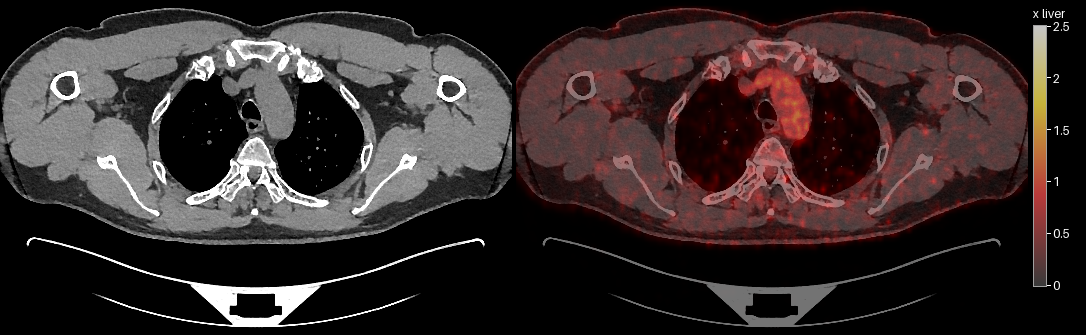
PET/CT with FDG, axial slice; CT on the left, PET fused with CT on the right.
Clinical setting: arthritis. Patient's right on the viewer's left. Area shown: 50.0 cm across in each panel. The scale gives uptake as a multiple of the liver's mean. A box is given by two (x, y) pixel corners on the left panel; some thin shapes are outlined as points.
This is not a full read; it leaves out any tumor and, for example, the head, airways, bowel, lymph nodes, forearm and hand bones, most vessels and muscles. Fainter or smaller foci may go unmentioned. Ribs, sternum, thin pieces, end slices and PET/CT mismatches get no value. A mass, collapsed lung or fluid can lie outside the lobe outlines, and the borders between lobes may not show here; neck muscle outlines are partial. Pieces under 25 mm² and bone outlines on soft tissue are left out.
Thoracic level.
Left upper lobe, (275, 79)-(364, 195), mean uptake 0.2 times the liver's. Right upper lobe, (158, 75)-(246, 192), mean uptake 0.2 times the liver's. The aorta is at (255, 76)-(294, 140), mean uptake 0.9 times the liver's. The left deep back muscles are at (258, 191)-(287, 215), mean uptake 0.3 times the liver's. Right deep back muscles (218, 190)-(250, 215): mean uptake 0.4 times the liver's. Left clavicle at (279, 58)-(287, 67). The right clavicle is at (227, 53)-(234, 63). The left humerus is at (437, 75)-(466, 101), mean uptake 0.2 times the liver's. Right humerus, (50, 70)-(79, 98), mean uptake 0.2 times the liver's. Left scapula: outline (405, 154) (415, 158) (412, 169) (396, 173) (375, 193) (363, 210) (353, 212) (356, 208) (363, 207) (373, 191) (398, 169). Right scapula at outline (107, 156) (114, 158) (122, 177) (128, 182) (140, 203) (149, 210) (157, 211) (157, 215) (147, 212) (136, 203) (129, 188) (117, 173) (103, 170) (98, 166) (98, 158). Sternum at (231, 40)-(285, 61). Vertebrae (parts of two levels), (238, 139)-(272, 163) and outline (241, 165) (251, 167) (246, 171) (246, 178) (252, 185) (258, 183) (261, 167) (266, 168) (269, 180) (280, 191) (281, 200) (275, 203) (264, 187) (255, 190) (242, 187) (229, 200) (224, 198) (222, 193) (227, 185) (241, 175) and (252, 210)-(257, 215), mean uptake 0.5 times the liver's. Right ribs: (186, 54)-(218, 79) and (152, 94)-(170, 122) and outline (233, 160) (238, 166) (237, 174) (220, 194) (195, 204) (184, 201) (216, 186) (229, 172) and (154, 162)-(165, 182). Left ribs at (289, 46)-(323, 82) and (340, 86)-(359, 108) and (360, 143)-(371, 172) and outline (272, 163) (275, 164) (278, 176) (291, 189) (327, 202) (317, 207) (285, 197) (270, 174).